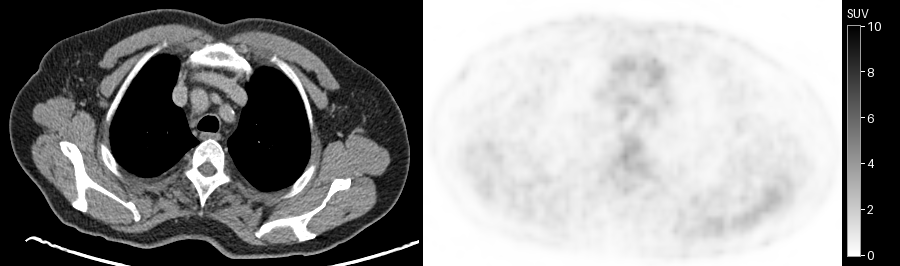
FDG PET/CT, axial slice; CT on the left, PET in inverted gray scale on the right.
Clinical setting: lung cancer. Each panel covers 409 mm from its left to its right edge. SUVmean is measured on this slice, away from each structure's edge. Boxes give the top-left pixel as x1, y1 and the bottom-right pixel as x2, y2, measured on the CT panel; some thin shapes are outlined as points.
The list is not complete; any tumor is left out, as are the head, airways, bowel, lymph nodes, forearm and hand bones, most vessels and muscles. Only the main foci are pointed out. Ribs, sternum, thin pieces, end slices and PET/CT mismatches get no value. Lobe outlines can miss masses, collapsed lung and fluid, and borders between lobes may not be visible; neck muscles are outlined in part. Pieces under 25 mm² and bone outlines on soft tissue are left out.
The slice passes through the chest.
Outlined structures:
Left upper lobe: x1=228 y1=67 x2=309 y2=189; SUVmean about 0.5
Right upper lobe: x1=111 y1=55 x2=196 y2=177; SUVmean about 0.6
Left deep back muscles: x1=210 y1=187 x2=243 y2=212; SUVmean about 1.0
Right deep back muscles: x1=165 y1=181 x2=196 y2=209; SUVmean about 1.0
Left scapula: outline 336,179 349,179 350,184 336,191 309,219 306,229 313,237 301,240 288,226 257,235 266,223 299,216 317,208; SUVmean about 1.4
Right scapula: outline 62,141 78,148 87,175 106,191 130,203 137,219 129,208 91,188 85,193 86,210 73,205 77,196 75,170 61,149; SUVmean about 1.3
Sternum: x1=191 y1=42 x2=246 y2=70
Vertebra: x1=187 y1=139 x2=229 y2=205; SUVmean about 2.3
Right ribs: outline 152,48 158,49 146,59 146,62 130,79 129,85 119,98 108,120 108,112 114,99 133,67 130,68 135,61 138,64 and x1=102 y1=146 x2=119 y2=175
Left ribs: outline 277,61 286,64 298,79 309,104 312,126 299,89 293,79 280,68 and x1=285 y1=167 x2=312 y2=197